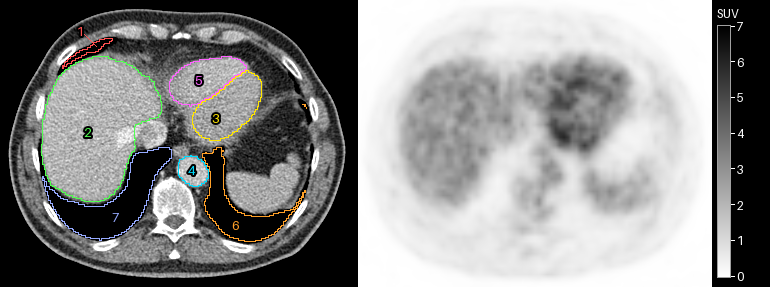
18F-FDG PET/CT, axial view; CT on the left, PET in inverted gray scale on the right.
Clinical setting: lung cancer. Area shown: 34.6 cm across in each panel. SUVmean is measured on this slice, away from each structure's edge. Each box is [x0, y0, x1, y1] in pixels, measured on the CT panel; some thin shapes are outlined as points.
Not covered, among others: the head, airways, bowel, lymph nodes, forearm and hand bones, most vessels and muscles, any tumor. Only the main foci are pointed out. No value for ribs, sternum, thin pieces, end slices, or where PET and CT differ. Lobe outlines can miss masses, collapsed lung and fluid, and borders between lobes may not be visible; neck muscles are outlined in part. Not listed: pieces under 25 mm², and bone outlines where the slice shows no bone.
Level of the lung bases and upper abdomen.
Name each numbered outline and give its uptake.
1: right middle lobe
2: liver, SUVmean about 2.7
3: myocardium, SUVmean about 3.5
4: aorta, SUVmean about 2.6
5: right ventricle, SUVmean about 3.5
6: left lower lobe, SUVmean about 0.6
7: right lower lobe, SUVmean about 0.6
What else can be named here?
Spleen: [225, 153, 300, 212]; SUVmean about 2.1
Inferior vena cava: [135, 119, 166, 148]; SUVmean about 2.1
Left deep back muscles: [181, 236, 231, 261]; SUVmean about 0.6
Right deep back muscles: [115, 235, 169, 260]; SUVmean about 0.7
Vertebrae (parts of two levels): [153, 178, 197, 241] and [170, 250, 178, 258]; SUVmean about 1.9
Right ribs: [59, 45, 75, 63] and [36, 96, 43, 115] and [33, 149, 38, 169] and [44, 201, 60, 225] and [92, 241, 114, 249]
Left ribs: [282, 58, 300, 77] and [310, 98, 317, 118] and [312, 149, 318, 169] and [289, 199, 306, 225] and [223, 240, 252, 252]